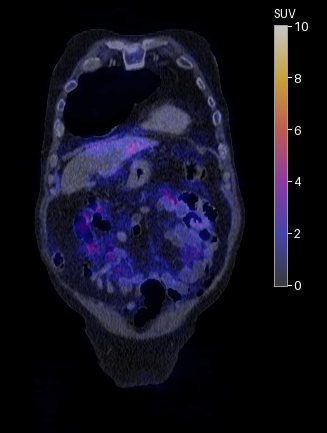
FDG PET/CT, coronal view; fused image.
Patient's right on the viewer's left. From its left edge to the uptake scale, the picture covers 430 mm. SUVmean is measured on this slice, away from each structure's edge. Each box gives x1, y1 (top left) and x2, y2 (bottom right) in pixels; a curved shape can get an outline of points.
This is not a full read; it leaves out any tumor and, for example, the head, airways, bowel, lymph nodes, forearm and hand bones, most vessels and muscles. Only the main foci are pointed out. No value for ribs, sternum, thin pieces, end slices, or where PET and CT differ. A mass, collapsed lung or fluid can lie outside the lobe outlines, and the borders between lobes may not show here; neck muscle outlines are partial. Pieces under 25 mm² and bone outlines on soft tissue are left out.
The plane lies in the front part of the trunk.
On this slice:
Liver: x1=61 y1=137 x2=158 y2=192; SUVmean about 1.3
Right middle lobe: x1=64 y1=96 x2=145 y2=136; SUVmean about 0.1
Right upper lobe: x1=68 y1=69 x2=158 y2=102; SUVmean about 0.2
Stomach: x1=126 y1=161 x2=149 y2=186; SUVmean about 0.7
Right ventricle: x1=142 y1=101 x2=189 y2=134; SUVmean about 0.6
Sternum: x1=122 y1=43 x2=145 y2=68
Right ribs: x1=65 y1=81 x2=74 y2=89 and x1=57 y1=99 x2=64 y2=108 and x1=54 y1=120 x2=59 y2=134
Left ribs: x1=187 y1=62 x2=192 y2=66 and x1=196 y1=79 x2=204 y2=89 and x1=207 y1=97 x2=213 y2=106 and x1=212 y1=111 x2=220 y2=125